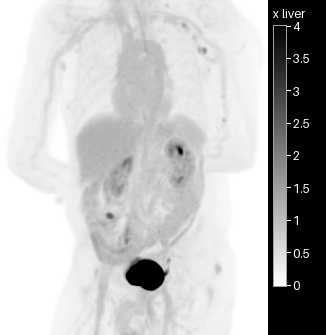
FDG PET of the trunk, maximum intensity projection, seen from 25° left of the front (left anterior oblique), shoulders to thighs, in inverted gray scale.
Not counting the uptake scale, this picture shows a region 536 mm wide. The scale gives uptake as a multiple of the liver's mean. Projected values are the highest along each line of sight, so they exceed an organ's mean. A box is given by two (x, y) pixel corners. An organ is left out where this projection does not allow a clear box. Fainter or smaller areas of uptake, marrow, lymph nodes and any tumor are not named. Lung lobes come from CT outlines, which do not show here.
| Structure | Location | Uptake |
|---|---|---|
| heart | (109, 70)-(174, 121) | peak uptake 1.1 times the liver's mean |
| liver | (74, 111)-(153, 189) | projected value about 1.1 x the liver's mean |
| spleen | (165, 114)-(206, 151) | projected value about 0.8 x the liver's mean |
| left kidney | (160, 135)-(198, 193) | peak above 4 times the liver's mean, the top of the scale |
| right kidney | (103, 149)-(138, 201) | peak uptake 2.2 times the liver's mean |
| urinary bladder | (122, 257)-(169, 292) | peak above 4 times the liver's mean, the top of the scale |
A focus of increased uptake lies in the right buttock or hip region, at (106, 212)-(113, 219); peak uptake 2.6 times the liver's mean.